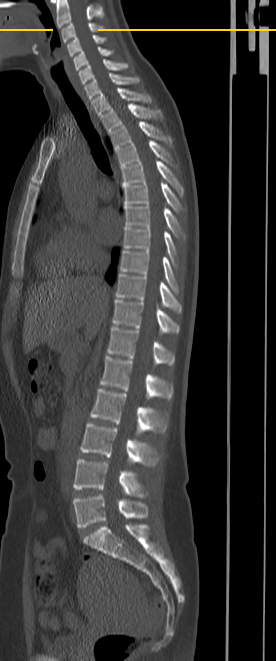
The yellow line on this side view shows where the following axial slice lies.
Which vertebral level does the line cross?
The slice is at C3.
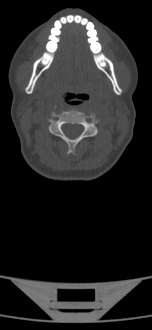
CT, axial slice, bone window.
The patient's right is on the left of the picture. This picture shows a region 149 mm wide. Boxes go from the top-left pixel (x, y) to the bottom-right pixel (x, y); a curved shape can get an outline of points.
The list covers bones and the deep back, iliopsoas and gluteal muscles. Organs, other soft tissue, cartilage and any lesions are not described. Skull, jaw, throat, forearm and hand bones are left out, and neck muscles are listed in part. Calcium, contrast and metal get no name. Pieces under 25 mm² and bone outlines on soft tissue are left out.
On this slice:
C3 vertebra: (49, 112) to (97, 154)